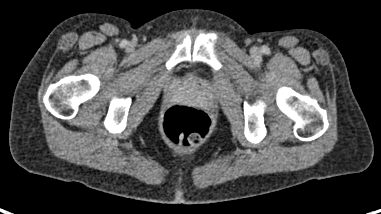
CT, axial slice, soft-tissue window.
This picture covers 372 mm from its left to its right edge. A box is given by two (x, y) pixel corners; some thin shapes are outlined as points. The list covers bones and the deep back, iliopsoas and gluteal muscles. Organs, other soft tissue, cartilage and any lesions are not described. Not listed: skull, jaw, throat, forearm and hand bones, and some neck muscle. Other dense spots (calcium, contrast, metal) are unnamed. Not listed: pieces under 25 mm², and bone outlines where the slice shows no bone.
The slice passes through the pelvis.
Structures:
- Left ischium: (244, 102)-(266, 143)
- Left pubic bone: (193, 34)-(221, 69)
- Right ischium: (105, 98)-(130, 132)
- Right pubic body: (167, 36)-(190, 69)
- Left femur: (276, 86)-(328, 140)
- Right femur: (44, 74)-(99, 118)
- Left gluteus maximus: (197, 142)-(329, 186)
- Right gluteus maximus: (43, 119)-(161, 181)
- Left iliopsoas: (270, 54)-(300, 83)
- Right iliopsoas: (87, 47)-(115, 69)